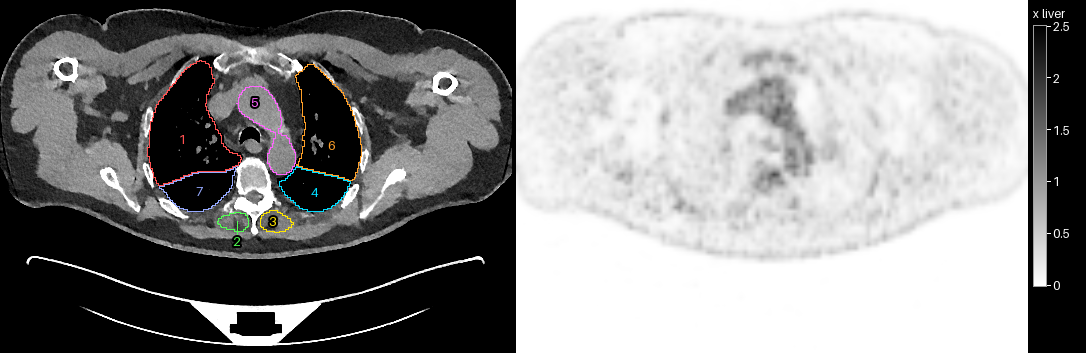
[18F]FDG PET/CT, transverse slice; CT on the left, PET in inverted gray scale on the right.
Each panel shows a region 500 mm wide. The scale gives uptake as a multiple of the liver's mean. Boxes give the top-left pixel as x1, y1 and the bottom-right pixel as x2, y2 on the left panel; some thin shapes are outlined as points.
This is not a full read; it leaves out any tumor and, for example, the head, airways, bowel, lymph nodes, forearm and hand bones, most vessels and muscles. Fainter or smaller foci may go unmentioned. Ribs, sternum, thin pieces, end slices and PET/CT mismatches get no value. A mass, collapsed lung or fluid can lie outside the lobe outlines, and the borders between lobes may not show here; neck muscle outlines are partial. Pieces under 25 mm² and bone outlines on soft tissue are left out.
The slice passes through the chest.
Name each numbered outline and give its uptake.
1: right upper lobe, mean uptake 0.3 times the liver's
2: right deep back muscles, mean uptake 0.3 times the liver's
3: left deep back muscles, mean uptake 0.3 times the liver's
4: left lower lobe, mean uptake 0.2 times the liver's
5: aorta, mean uptake 1.1 times the liver's
6: left upper lobe, mean uptake 0.3 times the liver's
7: right lower lobe, mean uptake 0.3 times the liver's
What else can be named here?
Left humerus: x1=433 y1=71 x2=458 y2=94; mean uptake 0.3 times the liver's
Right humerus: x1=53 y1=57 x2=77 y2=80; mean uptake 0.3 times the liver's
Left scapula: outline 394,170 403,170 404,179 388,186 372,211 362,217 361,213 369,209 378,199 388,176
Right scapula: outline 103,169 111,169 114,172 123,194 139,206 137,211 133,211 119,191 115,191 104,182 101,177
Sternum: x1=231 y1=47 x2=282 y2=70
Vertebrae (parts of two levels): x1=236 y1=160 x2=271 y2=197 and x1=238 y1=198 x2=249 y2=205 and x1=261 y1=198 x2=268 y2=203 and outline 236,203 245,206 251,204 256,207 271,203 271,208 262,212 255,221 257,234 252,234 252,218 246,212 240,209 229,212 229,209 232,209; mean uptake 0.9 times the liver's
Right ribs: x1=213 y1=54 x2=230 y2=70 and x1=172 y1=58 x2=196 y2=84 and x1=144 y1=110 x2=153 y2=138 and x1=144 y1=164 x2=153 y2=187 and x1=161 y1=199 x2=190 y2=218
Left ribs: x1=280 y1=56 x2=302 y2=73 and x1=314 y1=62 x2=334 y2=84 and x1=352 y1=108 x2=362 y2=134 and x1=360 y1=151 x2=367 y2=172 and x1=340 y1=185 x2=357 y2=207